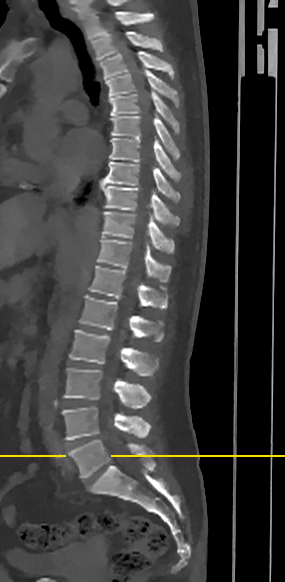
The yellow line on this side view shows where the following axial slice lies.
The line crosses the L5 vertebral body.
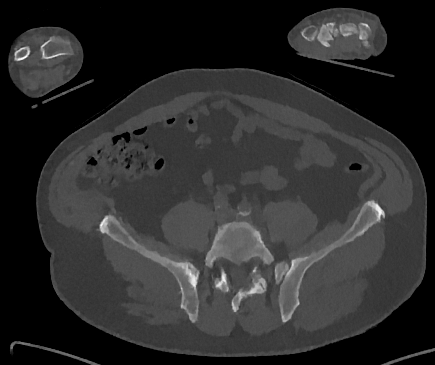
Axial CT, bone window.
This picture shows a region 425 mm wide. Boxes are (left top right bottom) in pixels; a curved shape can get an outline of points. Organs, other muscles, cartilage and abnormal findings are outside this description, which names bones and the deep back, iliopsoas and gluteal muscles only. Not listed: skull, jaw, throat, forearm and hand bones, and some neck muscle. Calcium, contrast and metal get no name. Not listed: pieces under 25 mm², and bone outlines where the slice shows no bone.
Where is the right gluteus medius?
At (102 238 179 300).
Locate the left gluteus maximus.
At (302 280 365 323).
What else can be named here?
Right gluteus maximus: (125 287 178 322)
Right deep back muscles: (202 287 232 331)
Right ilium: outline 106,214 113,214 134,241 149,251 169,260 185,261 196,281 199,301 196,322 191,322 180,307 180,286 167,268 98,230 98,223
Right iliopsoas: (132 203 212 255)
Left deep back muscles: (243 295 276 331)
Left ilium: outline 367,200 378,203 385,216 362,236 335,248 306,269 299,286 299,305 283,322 280,288 290,261 320,251 342,237 352,227
Left iliopsoas: (263 203 359 254)
Left gluteus medius: (303 226 382 292)
L5 vertebra: (206 223 272 267) and (217 272 228 291) and (249 285 262 293) and (232 292 242 307)
Sacrum: (275 263 288 282) and (187 263 199 280)